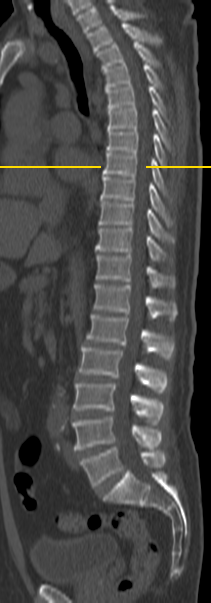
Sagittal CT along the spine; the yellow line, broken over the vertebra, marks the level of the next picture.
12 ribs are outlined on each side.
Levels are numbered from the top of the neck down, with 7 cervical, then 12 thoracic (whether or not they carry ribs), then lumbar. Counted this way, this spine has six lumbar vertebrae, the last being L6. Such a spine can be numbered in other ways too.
The line runs through the body of T8.
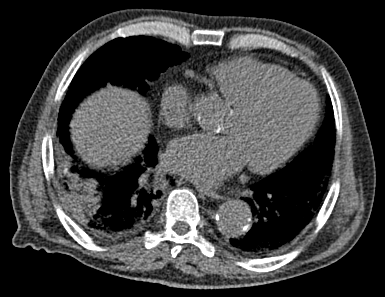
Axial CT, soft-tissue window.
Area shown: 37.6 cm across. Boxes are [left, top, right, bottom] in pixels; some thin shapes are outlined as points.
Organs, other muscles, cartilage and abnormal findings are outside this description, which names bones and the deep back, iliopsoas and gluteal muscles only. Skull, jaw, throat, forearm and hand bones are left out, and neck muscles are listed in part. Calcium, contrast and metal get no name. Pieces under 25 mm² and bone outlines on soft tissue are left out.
Part of T7: [172, 246, 180, 255]. The T8 vertebra is at outline 174,190 188,190 196,199 199,218 194,229 210,243 213,254 206,255 194,243 175,242 168,238 146,248 148,235 166,228 168,199. Left 6th rib: outline 323,72 330,78 339,101 341,135 337,131 334,107. The left 7th rib is at outline 334,184 337,184 337,194 333,206 321,228 315,232 318,213. The left 8th rib is at [237, 252, 296, 271]. Right 5th rib: [112, 29, 123, 38]. Right 6th rib at outline 80,55 82,55 82,58 73,77 63,90 59,100 55,100 64,75. The right 7th rib is at [43, 136, 53, 180]. Right 8th rib at outline 57,209 82,230 95,246 105,249 91,249 81,245 61,222. Sternum at [192, 29, 224, 44]. Left deep back muscles: [180, 246, 228, 272]. Right deep back muscles at [123, 243, 170, 263].